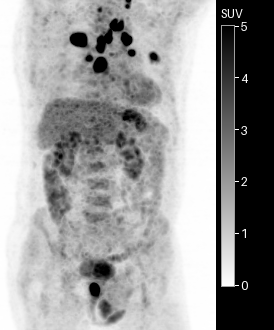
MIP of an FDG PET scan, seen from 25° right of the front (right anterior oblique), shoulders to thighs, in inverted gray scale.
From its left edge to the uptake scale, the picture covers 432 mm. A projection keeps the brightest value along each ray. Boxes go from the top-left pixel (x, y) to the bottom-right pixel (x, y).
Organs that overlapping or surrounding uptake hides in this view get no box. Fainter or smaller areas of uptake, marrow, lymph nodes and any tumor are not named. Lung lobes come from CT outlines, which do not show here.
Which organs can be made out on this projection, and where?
Organs that stand out:
Heart: (87, 61) to (164, 111); peak SUV 3.9 in this picture
Liver: (34, 98) to (143, 153); projected value about SUV 2.7
Right kidney: (46, 124) to (86, 185); peak over SUV 5, where the scale ends
Left kidney: (109, 125) to (148, 186); peak SUV 4.7 in this picture
Urinary bladder: (78, 259) to (115, 282); peak over SUV 5, where the scale ends
Increased uptake in the chest, near the midline covers (104, 17) to (132, 47) (peak over SUV 5, where the scale ends). Focal uptake in the chest, near the midline, at (91, 56) to (110, 75): peak over SUV 5, where the scale ends. There is a focus of increased uptake in the right lung field, in or next to the right upper lobe (peak over SUV 5, where the scale ends), at (69, 32) to (89, 48). A focus of increased uptake lies in the chest, left of the midline, at (127, 49) to (135, 57); peak over SUV 5, where the scale ends. A focus of increased uptake lies in the chest, right of the midline, at (94, 34) to (107, 53); peak over SUV 5, where the scale ends. Focal uptake over the pulmonary artery, at (83, 52) to (93, 62): peak over SUV 5, where the scale ends.
Further areas of uptake project over the abdomen or pelvis at (88, 282) to (100, 297); peak over SUV 5, where the scale ends.